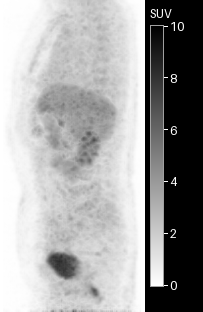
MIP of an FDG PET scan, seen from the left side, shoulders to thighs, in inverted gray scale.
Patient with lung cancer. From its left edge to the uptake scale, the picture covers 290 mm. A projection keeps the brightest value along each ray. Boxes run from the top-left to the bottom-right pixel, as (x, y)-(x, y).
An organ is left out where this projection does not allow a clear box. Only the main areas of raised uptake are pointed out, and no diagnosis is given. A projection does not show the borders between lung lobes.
[{"structure": "liver", "location": "(33, 81)-(118, 153)", "uptake": "projected value about SUV 3.8"}, {"structure": "urinary bladder", "location": "(44, 251)-(81, 281)", "uptake": "peak SUV 8.3 in this picture"}, {"structure": "kidney region", "location": "(71, 122)-(102, 173)", "uptake": "peak SUV 6.9 in this picture"}]
Further areas of uptake project over the abdomen or pelvis at (90, 287)-(98, 296); peak SUV 6.6 in this picture.